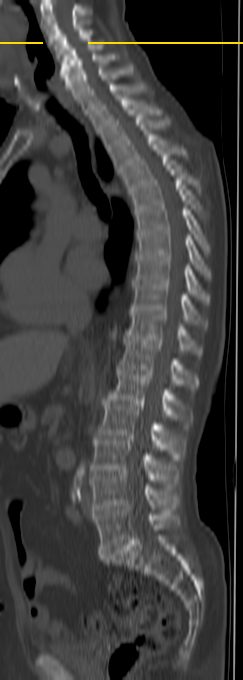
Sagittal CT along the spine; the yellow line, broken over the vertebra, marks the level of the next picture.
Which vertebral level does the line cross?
The line runs through the body of C4.
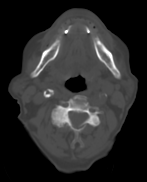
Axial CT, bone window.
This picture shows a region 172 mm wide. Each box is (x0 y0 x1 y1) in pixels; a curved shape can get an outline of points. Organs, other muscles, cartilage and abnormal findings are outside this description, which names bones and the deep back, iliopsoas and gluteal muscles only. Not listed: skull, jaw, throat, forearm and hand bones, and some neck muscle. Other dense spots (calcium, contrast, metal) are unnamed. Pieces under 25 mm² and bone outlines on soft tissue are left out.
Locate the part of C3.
At (73 95 85 99).
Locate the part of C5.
At (69 124 83 146) and (52 117 62 126).
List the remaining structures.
C4: (51 99 100 126)